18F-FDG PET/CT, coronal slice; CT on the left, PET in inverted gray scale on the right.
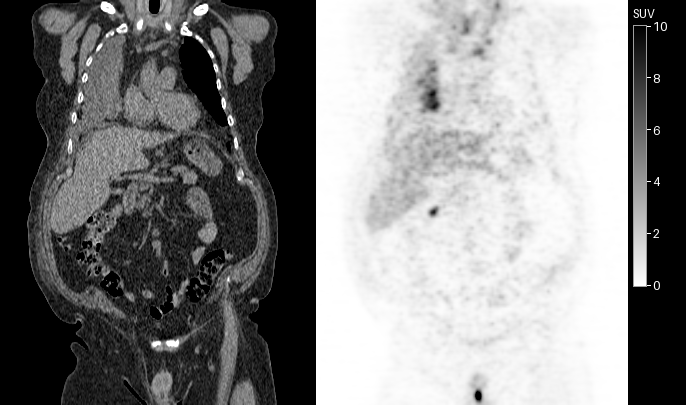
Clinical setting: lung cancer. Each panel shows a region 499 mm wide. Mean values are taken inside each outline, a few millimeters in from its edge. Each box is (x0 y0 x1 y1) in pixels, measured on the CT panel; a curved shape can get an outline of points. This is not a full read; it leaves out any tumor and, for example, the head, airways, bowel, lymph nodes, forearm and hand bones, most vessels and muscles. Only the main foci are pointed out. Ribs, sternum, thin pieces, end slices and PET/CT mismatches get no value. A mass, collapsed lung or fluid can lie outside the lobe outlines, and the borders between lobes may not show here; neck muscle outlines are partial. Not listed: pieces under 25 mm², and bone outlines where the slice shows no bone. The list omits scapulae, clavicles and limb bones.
The plane lies in the middle of the trunk.
Liver (49 127 177 233): SUVmean about 2.6 away from the foci. The left upper lobe is at (179 37 226 125), SUVmean about 0.6. Pancreas (136 180 153 216) and (171 165 196 183): SUVmean about 1.7. The stomach is at (183 139 221 175), SUVmean about 1.5. Myocardium, outline 167,90 182,90 195,97 199,107 199,119 195,125 187,130 174,130 159,121 155,105 165,119 176,126 184,126 191,121 194,115 192,103 187,98 184,96 168,96 165,93, SUVmean about 1.1. Right atrium (122 84 154 126): SUVmean about 1.7. The left ventricle is at (155 94 193 125), SUVmean about 1.5. The aorta is at (139 60 162 98), SUVmean about 1.6. Portal and splenic vein at (112 174 175 183). Pulmonary artery, (158 67 174 87), SUVmean about 1.7. Left iliopsoas at (221 298 227 310). The left hip bone is at (166 339 179 346) and (227 276 231 282). The right hip bone is at (152 339 160 346). Right ribs: (116 24 126 33) and (106 32 112 36) and (96 45 101 51) and (86 56 91 65) and (82 73 86 81) and (77 92 81 102) and (72 112 75 123) and (68 139 70 153). Left ribs: (181 28 191 35) and (195 36 201 42) and (208 51 213 57) and (214 64 217 70) and (216 79 219 89) and (221 97 224 108) and (228 116 232 125) and (235 137 237 147).
A focus of increased uptake lies in the region below the hip bones, near the midline, at (157 388 165 402); peak over SUV 10, where the scale ends. An area of increased uptake lies in the chest, right of the midline, next to the right atrium, covering (99 60 124 111); peak SUV 9.6 in this picture. Focal uptake in the lower neck or upper chest, near the midline, at (144 17 154 35): peak SUV 6.1 in this picture. Focal uptake in the chest, near the midline, at (157 47 167 55): peak SUV 6.0 in this picture. A focus of increased uptake lies in the lower neck, left of the midline, at (178 2 183 10); peak SUV 5.5 in this picture. Focal uptake in the chest, left of the midline, at (169 39 174 44): peak SUV 4.6 in this picture.
There is also increased uptake at (113 206 121 216) (peak SUV 8.9 in this picture), outside the named organs.